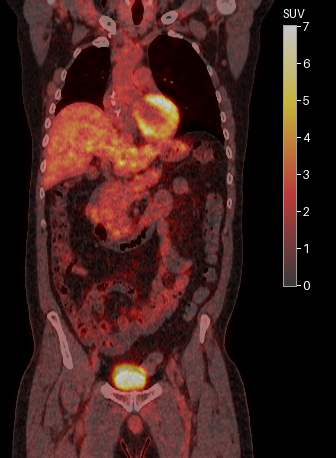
PET/CT with FDG, coronal slice; PET fused with CT.
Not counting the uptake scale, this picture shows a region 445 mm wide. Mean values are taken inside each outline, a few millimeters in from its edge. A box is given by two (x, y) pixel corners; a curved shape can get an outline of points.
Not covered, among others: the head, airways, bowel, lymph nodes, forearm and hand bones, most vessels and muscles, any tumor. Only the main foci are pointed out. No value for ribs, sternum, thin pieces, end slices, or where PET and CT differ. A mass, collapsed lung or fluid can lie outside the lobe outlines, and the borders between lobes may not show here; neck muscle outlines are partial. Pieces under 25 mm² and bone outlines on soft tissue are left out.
The plane lies in the middle of the trunk.
Outlined structures:
Urinary bladder: (114, 370)-(145, 389); peak above SUV 7, the top of the scale
Gallbladder: (86, 167)-(96, 177)
Liver: (43, 103)-(165, 189); SUVmean 3.1
Left lower lobe: (198, 128)-(223, 144) and (175, 131)-(185, 136)
Right lower lobe: outline (73, 92) (86, 92) (95, 98) (101, 99) (102, 108) (94, 102) (76, 100) (65, 104) (55, 113) (57, 103)
Right middle lobe: (62, 66)-(107, 98); SUVmean 0.4
Left upper lobe: (148, 38)-(220, 130); SUVmean 0.4
Right upper lobe: (73, 47)-(108, 76); SUVmean 0.4
Pancreas: outline (151, 169) (160, 169) (157, 181) (147, 185) (143, 190) (139, 190) (130, 197) (126, 206) (128, 224) (125, 234) (119, 239) (114, 239) (109, 236) (109, 229) (104, 220) (104, 210) (111, 196) (111, 191) (117, 186) (130, 182) (135, 176) (143, 175); SUVmean 2.4
Stomach: (158, 141)-(188, 162); SUVmean 2.2
Left thyroid lobe: (134, 6)-(152, 33); SUVmean 1.6
Right thyroid lobe: (119, 0)-(133, 33); SUVmean 1.5
Myocardium: outline (151, 96) (167, 98) (173, 101) (177, 107) (179, 116) (178, 129) (168, 140) (159, 140) (158, 142) (146, 140) (139, 132) (137, 118) (140, 120) (143, 129) (151, 135) (165, 135) (172, 127) (172, 111) (170, 107) (164, 102) (146, 98); SUVmean 4.4
Right atrium: (102, 86)-(135, 132); SUVmean 1.8
Left ventricle: (134, 99)-(171, 134); SUVmean 3.2
Aorta: (111, 49)-(141, 104); SUVmean 2.0
Left external iliac or femoral artery: (170, 359)-(177, 373)
Right external iliac artery: (90, 351)-(96, 359)
Left external iliac or femoral vein: (166, 364)-(179, 397)
Right external iliac or femoral vein: (92, 359)-(99, 373)
Inferior vena cava: (121, 133)-(132, 145); SUVmean 2.4
Portal and splenic vein: (101, 160)-(108, 170) and (130, 193)-(144, 200) and (104, 173)-(112, 183)
Pulmonary artery: (133, 68)-(149, 85); SUVmean 2.1
Right gluteus medius: (37, 336)-(50, 373); SUVmean 0.8
Right gluteus minimus: (50, 327)-(59, 367); SUVmean 0.8
Left iliopsoas: (181, 325)-(202, 401); SUVmean 0.7
Right iliopsoas: (62, 330)-(91, 414); SUVmean 0.9
Left pubic bone: (133, 385)-(159, 410); SUVmean 1.2
Left ilium: (200, 315)-(208, 341); SUVmean 1.2
Right ilium: outline (49, 312) (55, 312) (59, 319) (59, 326) (63, 332) (70, 355) (71, 367) (67, 367) (64, 363) (64, 357) (60, 350) (59, 334) (48, 318); SUVmean 1.1
Right pubic bone: (102, 383)-(131, 410); SUVmean 1.4
Left clavicle: (161, 11)-(176, 23); SUVmean 0.6
Right clavicle: (100, 15)-(114, 33); SUVmean 0.8
Left humerus: (216, 0)-(234, 14); SUVmean 0.6
Right humerus: (47, 0)-(53, 5)
Right ribs: (92, 38)-(108, 46) and (74, 49)-(79, 57) and (62, 71)-(65, 80) and (55, 90)-(59, 98) and (49, 103)-(54, 113) and (45, 118)-(49, 129) and (43, 135)-(47, 145) and (41, 161)-(44, 172) and (40, 188)-(42, 198) and (41, 220)-(44, 224)
Left ribs: (168, 32)-(181, 38) and (192, 43)-(198, 53) and (207, 66)-(211, 76) and (215, 92)-(220, 102) and (221, 113)-(224, 121) and (223, 130)-(227, 140) and (226, 146)-(231, 159) and (227, 173)-(231, 183) and (227, 199)-(230, 207)